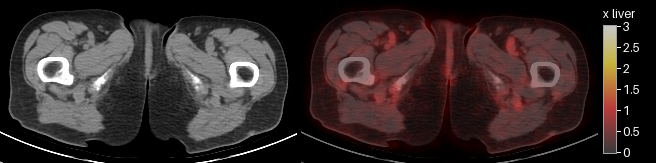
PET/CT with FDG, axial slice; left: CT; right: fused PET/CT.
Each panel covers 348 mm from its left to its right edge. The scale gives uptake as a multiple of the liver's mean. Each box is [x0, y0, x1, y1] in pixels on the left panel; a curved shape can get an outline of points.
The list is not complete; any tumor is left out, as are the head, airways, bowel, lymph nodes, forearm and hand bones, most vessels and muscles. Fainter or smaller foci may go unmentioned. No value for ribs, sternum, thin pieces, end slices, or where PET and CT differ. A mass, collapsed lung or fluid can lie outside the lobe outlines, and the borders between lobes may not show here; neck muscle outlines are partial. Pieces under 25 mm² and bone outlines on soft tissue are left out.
The slice passes through the pelvis.
| Structure | Location | Uptake |
|---|---|---|
| left gluteus maximus | [190, 100, 247, 138] | about 0.3 x liver |
| right gluteus maximus | [38, 95, 100, 130] | about 0.3 x liver |
| left ischium | [193, 77, 198, 83] | - |
| right ischium | [94, 74, 106, 88] | - |
| left femur | [230, 61, 258, 87] | about 0.2 x liver |
| right femur | [38, 57, 72, 84] | about 0.2 x liver |